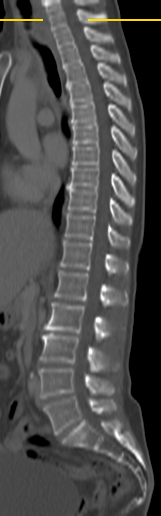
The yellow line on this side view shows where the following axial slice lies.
The slice is at T1.
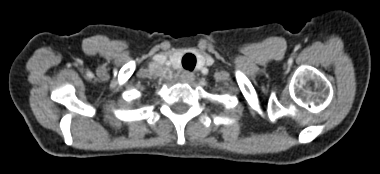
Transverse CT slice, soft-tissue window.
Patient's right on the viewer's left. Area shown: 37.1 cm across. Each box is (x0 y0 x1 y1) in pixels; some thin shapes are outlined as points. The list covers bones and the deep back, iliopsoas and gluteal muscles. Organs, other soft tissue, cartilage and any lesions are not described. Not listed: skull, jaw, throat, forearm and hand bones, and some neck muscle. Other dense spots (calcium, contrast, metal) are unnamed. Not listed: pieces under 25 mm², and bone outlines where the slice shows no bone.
[{"structure": "T1 vertebra", "location": "outline 174,84 187,84 202,108 184,124 182,144 177,142 179,135 171,118 160,111 165,106 174,114 182,115 194,107 184,100 166,102 163,99"}, {"structure": "part of T2", "location": "(148 112 158 123) and (200 115 210 125)"}, {"structure": "left 1st rib", "location": "(201 92 236 107)"}, {"structure": "left 2nd rib", "location": "(214 117 229 122)"}, {"structure": "right 1st rib", "location": "(123 91 140 100)"}, {"structure": "right 2nd rib", "location": "(116 106 153 120)"}, {"structure": "left clavicle", "location": "outline 237,71 241,72 250,83 261,113 256,111 245,97 236,77"}, {"structure": "right clavicle", "location": "(118 61 135 85)"}, {"structure": "left humerus", "location": "(290 65 332 112)"}, {"structure": "left scapula", "location": "(267 94 300 120) and (299 126 322 142)"}, {"structure": "right scapula", "location": "(51 83 94 144)"}, {"structure": "left deep back muscles", "location": "(186 120 209 140)"}, {"structure": "right deep back muscles", "location": "(151 118 173 139)"}]